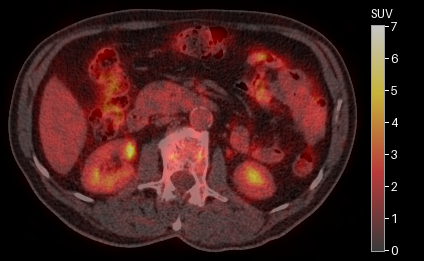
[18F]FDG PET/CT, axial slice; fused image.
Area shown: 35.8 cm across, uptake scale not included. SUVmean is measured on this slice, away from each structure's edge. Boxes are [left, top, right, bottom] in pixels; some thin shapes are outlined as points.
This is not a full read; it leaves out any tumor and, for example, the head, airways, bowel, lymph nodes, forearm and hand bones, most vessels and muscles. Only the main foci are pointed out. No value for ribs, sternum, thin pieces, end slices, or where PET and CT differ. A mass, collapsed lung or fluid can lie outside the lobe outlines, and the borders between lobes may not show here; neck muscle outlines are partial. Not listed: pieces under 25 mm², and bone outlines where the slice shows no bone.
The slice passes through the abdomen.
[{"structure": "left kidney", "location": "[233, 161, 274, 198]", "uptake": "SUVmean 2.9"}, {"structure": "right kidney", "location": "[81, 139, 132, 192]", "uptake": "SUVmean 2.8"}, {"structure": "liver", "location": "[39, 78, 86, 174]", "uptake": "SUVmean 1.8"}, {"structure": "pancreas", "location": "[140, 81, 185, 112]", "uptake": "SUVmean 1.7"}, {"structure": "aorta", "location": "[189, 107, 212, 129]", "uptake": "SUVmean 1.7"}, {"structure": "inferior vena cava", "location": "[156, 116, 168, 124]"}, {"structure": "left deep back muscles", "location": "[186, 201, 257, 240]", "uptake": "SUVmean 0.6"}, {"structure": "right deep back muscles", "location": "[98, 193, 171, 234]", "uptake": "SUVmean 0.5"}, {"structure": "left psoas", "location": "[210, 150, 226, 187]", "uptake": "SUVmean 0.6"}, {"structure": "right psoas", "location": "[138, 142, 157, 178]", "uptake": "SUVmean 0.7"}, {"structure": "vertebrae (parts of two levels)", "location": "outline 188,129 207,135 204,182 224,196 224,202 207,195 203,205 199,205 196,195 188,191 196,185 196,180 186,169 170,173 169,182 173,189 161,198 158,198 155,188 138,188 162,179 164,163 159,143 and [167, 193, 173, 198] and [190, 196, 195, 203] and [173, 219, 180, 229]", "uptake": "SUVmean 2.2"}, {"structure": "right ribs", "location": "[33, 155, 48, 175] and [73, 193, 91, 200]"}, {"structure": "left ribs", "location": "[335, 101, 342, 120] and [310, 168, 322, 187] and [272, 204, 288, 211]"}]
Increased uptake in or close to the left kidney lies at [248, 171, 259, 182]; peak SUV 5.2 in this picture. Increased uptake in or close to the right kidney lies at [126, 144, 134, 158]; peak SUV 6.0 in this picture.